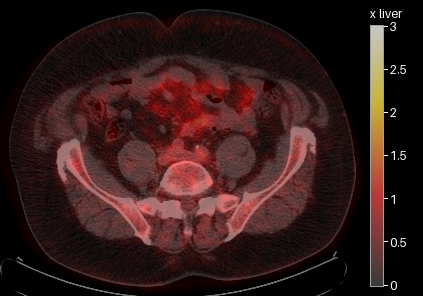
[18F]FDG PET/CT, axial view; PET fused with CT.
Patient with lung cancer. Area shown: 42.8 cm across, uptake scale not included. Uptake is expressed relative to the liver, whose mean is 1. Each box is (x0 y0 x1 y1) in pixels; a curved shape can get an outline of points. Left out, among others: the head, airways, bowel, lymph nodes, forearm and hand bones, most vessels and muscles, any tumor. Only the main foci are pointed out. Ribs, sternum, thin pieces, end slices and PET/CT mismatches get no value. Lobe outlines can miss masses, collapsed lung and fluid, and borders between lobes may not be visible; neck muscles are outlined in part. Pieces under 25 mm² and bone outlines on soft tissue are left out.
Pelvis.
Left iliac artery: (194 145 209 156). Right common iliac artery at (172 138 183 151). Left iliac vein: (174 150 202 161). Right common iliac vein: (157 149 173 165). Left deep back muscles, (194 218 223 248), mean uptake 0.5 times the liver's. Right deep back muscles (153 219 183 249): mean uptake 0.4 times the liver's. The left gluteus medius is at (247 158 313 232), mean uptake 0.3 times the liver's. The right gluteus medius is at (65 183 129 236), mean uptake 0.3 times the liver's. Left psoas, (215 137 252 177), mean uptake 0.3 times the liver's. Left iliacus outline 284,132 289,137 289,152 284,169 269,184 254,191 248,190 246,186 275,155: mean uptake 0.2 times the liver's. Right psoas (119 142 155 183): mean uptake 0.3 times the liver's. The right iliacus is at outline 85,152 126,190 124,195 105,189 93,179 84,162, mean uptake 0.3 times the liver's. The left ilium is at outline 295,127 312,133 313,151 308,143 304,159 296,171 256,208 242,229 227,240 227,222 244,195 266,189 281,176 289,158 291,131, mean uptake 0.7 times the liver's. The right ilium is at outline 72,140 79,144 82,161 91,180 107,193 132,201 149,226 149,243 145,243 135,233 128,221 112,205 90,191 68,169 64,170 65,179 61,177 57,151, mean uptake 0.8 times the liver's. Sacrum (200 195 237 211) and (137 198 177 214): mean uptake 0.7 times the liver's. Vertebra, (161 161 211 194) and (198 208 208 213) and (166 210 180 217) and (185 228 188 232), mean uptake 0.8 times the liver's.